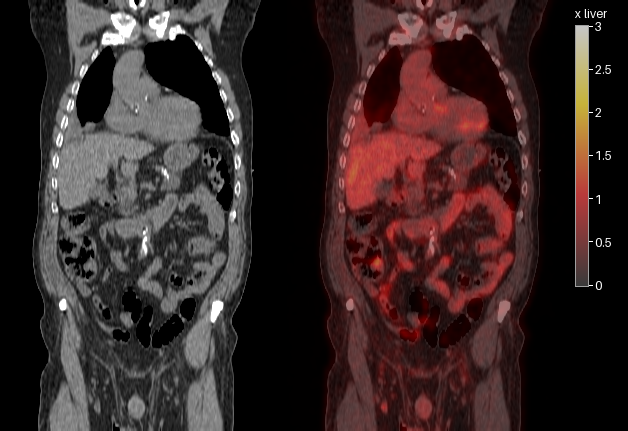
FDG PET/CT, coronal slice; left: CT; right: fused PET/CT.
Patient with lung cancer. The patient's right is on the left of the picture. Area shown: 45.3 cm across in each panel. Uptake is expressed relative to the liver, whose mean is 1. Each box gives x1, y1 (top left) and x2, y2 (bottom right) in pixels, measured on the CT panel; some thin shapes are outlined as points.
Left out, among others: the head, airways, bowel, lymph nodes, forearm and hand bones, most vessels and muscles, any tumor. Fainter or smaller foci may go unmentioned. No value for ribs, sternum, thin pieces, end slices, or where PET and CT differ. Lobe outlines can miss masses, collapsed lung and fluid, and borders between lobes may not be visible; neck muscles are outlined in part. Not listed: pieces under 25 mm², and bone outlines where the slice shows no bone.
The plane lies in the middle of the trunk.
Anatomy and uptake:
- Gallbladder: x1=89 y1=184 x2=103 y2=199
- Liver: x1=59 y1=134 x2=154 y2=208; mean uptake on this slice 1.0 times the whole liver's mean
- Middle lobe of the right lung: x1=77 y1=94 x2=109 y2=124; about 0.4 x liver
- Upper lobe of the left lung: x1=145 y1=34 x2=228 y2=133; about 0.2 x liver
- Upper lobe of the right lung: x1=79 y1=50 x2=114 y2=96; about 0.2 x liver
- Pancreas: x1=119 y1=184 x2=136 y2=214 and x1=163 y1=172 x2=179 y2=190; about 0.6 x liver
- Stomach with its contents: x1=163 y1=144 x2=198 y2=171; about 0.4 x liver
- Heart muscle: outline 167,94 180,94 181,97 187,97 188,100 193,100 194,103 197,103 201,112 201,127 195,136 190,137 190,140 180,140 179,143 176,140 158,140 157,136 150,136 145,130 142,116 149,116 154,127 158,131 162,131 163,134 169,134 170,137 182,137 183,134 189,134 195,127 196,112 187,102 182,102 181,99 169,99 162,108 152,111 150,108 151,100 157,100 158,97 166,97; about 0.6 x liver
- Right atrium: x1=104 y1=91 x2=136 y2=136; about 0.7 x liver
- Left ventricle: x1=144 y1=100 x2=195 y2=136; about 0.8 x liver
- Right ventricle: x1=136 y1=116 x2=145 y2=133
- Aorta: x1=113 y1=50 x2=144 y2=105 and x1=139 y1=228 x2=151 y2=258; about 0.7 x liver
- Portal or splenic vein: x1=160 y1=184 x2=165 y2=190 and x1=112 y1=159 x2=116 y2=168 and x1=131 y1=191 x2=136 y2=196
- Pulmonary trunk: x1=139 y1=75 x2=158 y2=99; about 0.7 x liver
- Left iliopsoas muscle: x1=185 y1=312 x2=209 y2=368; about 0.3 x liver
- Left iliac bone: x1=211 y1=300 x2=222 y2=321
- Right iliac bone: x1=59 y1=300 x2=65 y2=308
- Left clavicle: x1=150 y1=12 x2=168 y2=36; about 0.4 x liver
- Right clavicle: x1=111 y1=12 x2=135 y2=36; about 0.3 x liver
- Right ribs: x1=102 y1=34 x2=113 y2=43 and x1=92 y1=50 x2=97 y2=58 and x1=80 y1=66 x2=86 y2=77 and x1=72 y1=84 x2=78 y2=93 and x1=67 y1=100 x2=72 y2=108 and x1=61 y1=116 x2=66 y2=127 and x1=56 y1=134 x2=61 y2=146 and x1=53 y1=156 x2=58 y2=168 and x1=52 y1=178 x2=55 y2=186 and x1=52 y1=203 x2=57 y2=211
- Left ribs: x1=169 y1=25 x2=184 y2=40 and x1=196 y1=41 x2=201 y2=49 and x1=205 y1=56 x2=212 y2=65 and x1=213 y1=72 x2=220 y2=83 and x1=220 y1=91 x2=226 y2=102 and x1=227 y1=109 x2=232 y2=121 and x1=231 y1=131 x2=238 y2=146 and x1=235 y1=156 x2=239 y2=168 and x1=235 y1=181 x2=239 y2=196